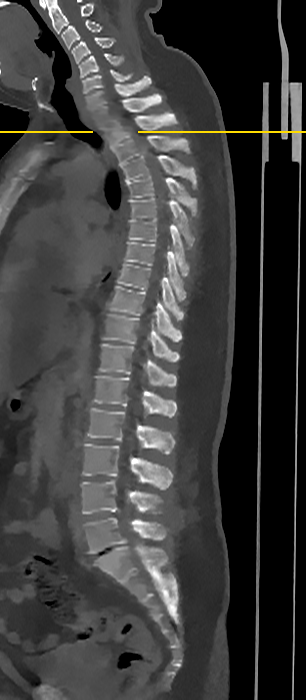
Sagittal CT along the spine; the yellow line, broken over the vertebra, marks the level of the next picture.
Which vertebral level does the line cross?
The slice is at T2.
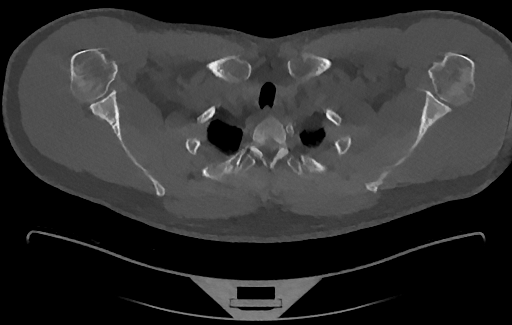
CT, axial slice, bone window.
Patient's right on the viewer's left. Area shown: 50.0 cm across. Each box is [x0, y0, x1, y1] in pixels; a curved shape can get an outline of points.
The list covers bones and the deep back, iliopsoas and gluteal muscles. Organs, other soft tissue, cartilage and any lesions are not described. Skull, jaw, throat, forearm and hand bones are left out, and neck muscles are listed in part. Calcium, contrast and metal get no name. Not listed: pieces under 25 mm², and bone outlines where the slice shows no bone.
| Structure | Location |
|---|---|
| T2 vertebra | [252, 119, 284, 143] |
| part of T3 | [238, 147, 261, 174] and [285, 158, 301, 174] and [278, 149, 286, 155] |
| left 1st rib | [326, 110, 340, 124] |
| left 2nd rib | [335, 136, 350, 153] and [287, 125, 294, 134] |
| left 3rd rib | [301, 157, 327, 170] |
| right 1st rib | [197, 105, 214, 123] |
| right 2nd rib | [186, 137, 199, 153] |
| right 3rd rib | outline 241,151 244,151 236,168 223,173 219,178 206,177 201,172 203,168 214,167 |
| left clavicle | [288, 53, 329, 80] |
| right clavicle | [212, 55, 251, 82] |
| left humerus | [430, 52, 475, 103] |
| right humerus | [70, 49, 115, 102] |
| left scapula | outline 427,90 449,104 450,111 430,127 417,148 390,172 377,191 371,191 368,184 395,166 418,137 |
| right scapula | outline 109,90 115,92 120,135 126,149 162,185 163,194 156,194 150,179 127,157 109,126 90,109 90,103 |
| left deep back muscles | [274, 165, 303, 197] |
| right deep back muscles | [234, 165, 267, 198] |